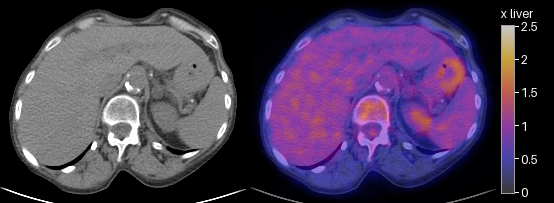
PET/CT with FDG, transverse slice; left: CT; right: fused PET/CT.
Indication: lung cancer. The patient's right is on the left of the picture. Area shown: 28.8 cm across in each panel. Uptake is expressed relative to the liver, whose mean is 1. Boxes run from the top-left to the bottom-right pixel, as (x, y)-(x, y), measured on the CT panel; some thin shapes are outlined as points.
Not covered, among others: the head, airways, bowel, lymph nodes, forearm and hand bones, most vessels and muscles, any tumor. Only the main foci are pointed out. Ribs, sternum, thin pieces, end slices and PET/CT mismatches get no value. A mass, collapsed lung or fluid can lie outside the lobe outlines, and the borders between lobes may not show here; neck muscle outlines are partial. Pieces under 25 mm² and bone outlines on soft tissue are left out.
Abdominal level.
Left adrenal gland at (152, 84)-(161, 97). Left kidney: (152, 103)-(175, 130). Liver (22, 26)-(208, 162): mean uptake on this slice 1.0 times the whole liver's mean. Left lower lobe: (172, 149)-(182, 153). Right lower lobe: (63, 156)-(80, 166). Spleen (174, 77)-(224, 147): mean uptake 1.0 times the liver's. The stomach is at (172, 60)-(212, 98), mean uptake 1.1 times the liver's. Aorta, (125, 71)-(146, 89), mean uptake 0.9 times the liver's. Inferior vena cava at (99, 76)-(120, 94). Left deep back muscles (126, 145)-(178, 176): mean uptake 0.4 times the liver's. Right deep back muscles, (64, 147)-(115, 184), mean uptake 0.5 times the liver's. Vertebrae (parts of two levels), (103, 95)-(139, 144) and (108, 132)-(112, 139) and outline (128, 137) (130, 137) (134, 143) (128, 143) (124, 147) (120, 160) (118, 160) (119, 148) (115, 144) (111, 144) (109, 140) (113, 138) (122, 141), mean uptake 1.3 times the liver's. Right ribs at (46, 38)-(59, 49) and (26, 71)-(33, 82) and (16, 100)-(20, 118) and (91, 141)-(96, 149) and (23, 149)-(36, 165) and (62, 166)-(74, 172). The left ribs are at (208, 36)-(217, 47) and (221, 71)-(227, 81) and (225, 94)-(230, 107) and (217, 123)-(226, 138) and (153, 143)-(161, 148) and (182, 151)-(196, 158).